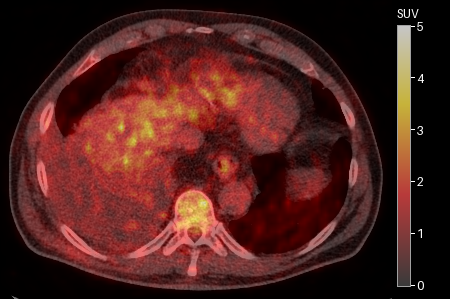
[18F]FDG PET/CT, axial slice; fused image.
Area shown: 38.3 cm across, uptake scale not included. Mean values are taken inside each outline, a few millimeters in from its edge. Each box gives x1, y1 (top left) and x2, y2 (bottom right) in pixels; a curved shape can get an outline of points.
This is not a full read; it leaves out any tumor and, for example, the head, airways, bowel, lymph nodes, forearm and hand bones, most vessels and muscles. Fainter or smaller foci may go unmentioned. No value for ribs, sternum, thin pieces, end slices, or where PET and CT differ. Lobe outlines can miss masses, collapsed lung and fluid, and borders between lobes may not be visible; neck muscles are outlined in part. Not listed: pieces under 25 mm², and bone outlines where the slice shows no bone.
Level of the lung bases and upper abdomen.
| Structure | Location | Uptake |
|---|---|---|
| liver | x1=89 y1=96 x2=192 y2=164 | mean SUV 2.2 |
| upper lobe of the left lung | x1=312 y1=81 x2=343 y2=120 | - |
| spleen | x1=300 y1=168 x2=322 y2=187 | - |
| heart muscle | x1=240 y1=90 x2=300 y2=153 | mean SUV 1.2 |
| left ventricle | x1=278 y1=108 x2=285 y2=115 | - |
| right ventricle | x1=217 y1=74 x2=280 y2=118 | mean SUV 1.6 |
| aorta | x1=218 y1=182 x2=251 y2=215 | mean SUV 1.4 |
| IVC | x1=172 y1=127 x2=203 y2=149 | mean SUV 1.5 |
| left paraspinal muscles | x1=198 y1=251 x2=256 y2=275 | mean SUV 0.9 |
| right paraspinal muscles | x1=138 y1=250 x2=188 y2=272 | mean SUV 0.9 |
| sternum | x1=196 y1=27 x2=209 y2=32 | - |
| vertebrae (parts of two levels) | x1=164 y1=190 x2=226 y2=255 and x1=189 y1=250 x2=199 y2=275 | mean SUV 2.7 |
| right ribs | x1=75 y1=51 x2=100 y2=75 and x1=40 y1=104 x2=52 y2=132 and x1=38 y1=162 x2=46 y2=195 and outline 171,222 174,225 173,231 156,249 136,257 128,257 129,254 158,237 and outline 61,227 69,228 84,244 96,253 106,256 105,260 95,257 73,244 66,237 | - |
| left ribs | x1=301 y1=64 x2=317 y2=76 and x1=341 y1=104 x2=354 y2=127 and x1=349 y1=159 x2=356 y2=186 and x1=298 y1=224 x2=334 y2=253 and outline 218,224 233,241 252,257 243,257 233,252 217,234 | - |